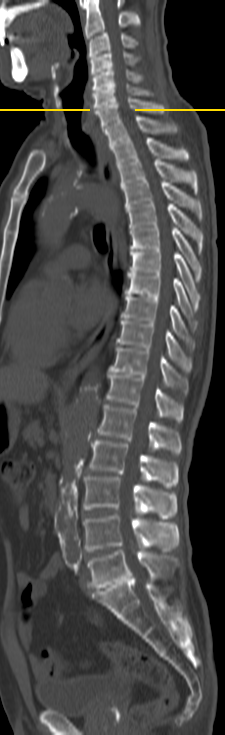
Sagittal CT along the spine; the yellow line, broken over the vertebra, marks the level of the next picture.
Level: C7.
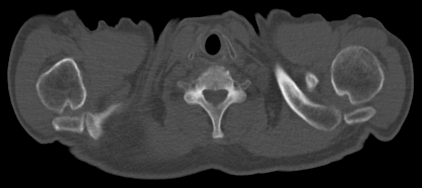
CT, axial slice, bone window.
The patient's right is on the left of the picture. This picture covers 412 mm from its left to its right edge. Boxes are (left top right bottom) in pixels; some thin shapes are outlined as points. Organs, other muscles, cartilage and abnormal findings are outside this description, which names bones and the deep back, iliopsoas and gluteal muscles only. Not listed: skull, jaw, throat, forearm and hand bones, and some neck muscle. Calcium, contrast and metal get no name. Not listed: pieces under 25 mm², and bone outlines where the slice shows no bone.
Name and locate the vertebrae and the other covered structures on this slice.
The C7 vertebra is at outline 207,70 228,71 233,87 249,81 243,90 245,98 233,101 223,111 219,125 222,137 213,137 209,113 199,103 187,103 184,100 186,91 176,83 194,81. Left clavicle at outline 276,62 308,99 323,106 334,106 340,114 339,122 324,129 299,116 279,87 274,72. Right clavicle at (85 101 126 139). Left humerus at (330 45 383 105). Right humerus at (36 57 86 114). Left scapula at (344 106 375 124) and (303 73 317 100). The right scapula is at (52 112 86 132). Left deep back muscles (part): (224 107 248 137). The right deep back muscles (part) are at (178 107 206 137).